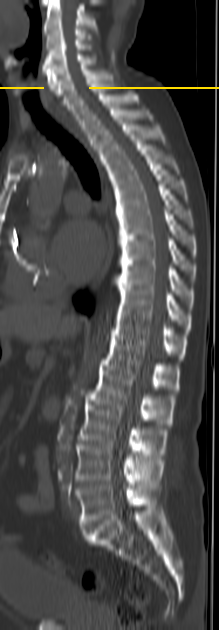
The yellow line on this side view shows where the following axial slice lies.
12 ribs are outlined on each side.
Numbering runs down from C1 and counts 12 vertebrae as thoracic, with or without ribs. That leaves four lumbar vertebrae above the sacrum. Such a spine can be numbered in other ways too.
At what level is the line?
The slice is at C6.
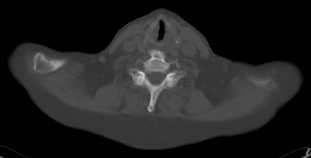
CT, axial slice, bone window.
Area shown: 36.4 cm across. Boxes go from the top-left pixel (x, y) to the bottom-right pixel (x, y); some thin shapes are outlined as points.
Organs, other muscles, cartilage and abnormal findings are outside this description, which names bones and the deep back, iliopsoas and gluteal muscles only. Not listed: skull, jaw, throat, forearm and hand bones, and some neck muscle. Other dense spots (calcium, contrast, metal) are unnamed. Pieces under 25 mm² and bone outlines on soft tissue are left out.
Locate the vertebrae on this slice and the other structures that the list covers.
Structures:
C6: (137, 50) to (178, 71)
Part of C7: outline (130, 69) (143, 72) (154, 86) (159, 85) (169, 73) (182, 71) (185, 75) (173, 86) (163, 88) (156, 97) (153, 110) (149, 111) (147, 108) (151, 94) (145, 86) (134, 83)
Right clavicle: (34, 54) to (62, 69)
Left paraspinal muscles (part): (159, 91) to (181, 114)
Right paraspinal muscles (part): (124, 88) to (145, 110)